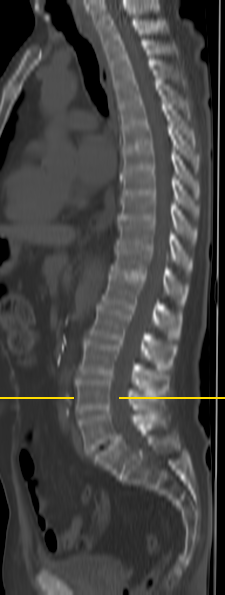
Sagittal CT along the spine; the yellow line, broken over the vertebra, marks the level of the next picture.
The line crosses the L4 vertebral body.
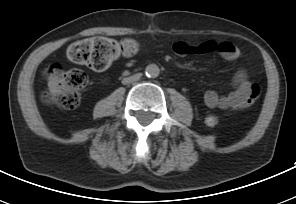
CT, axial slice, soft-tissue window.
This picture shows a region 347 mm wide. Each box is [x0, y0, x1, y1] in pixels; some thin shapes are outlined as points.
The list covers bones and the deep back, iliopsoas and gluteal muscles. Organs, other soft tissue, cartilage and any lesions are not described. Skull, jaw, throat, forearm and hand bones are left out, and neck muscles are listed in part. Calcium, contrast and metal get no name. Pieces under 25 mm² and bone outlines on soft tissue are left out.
Anatomy:
L4: [124, 83, 179, 155]
Left paraspinal muscles: [150, 133, 195, 173]
Right paraspinal muscles: [91, 128, 134, 170]
Left psoas muscle: [169, 90, 191, 122]
Right psoas muscle: [94, 89, 123, 116]